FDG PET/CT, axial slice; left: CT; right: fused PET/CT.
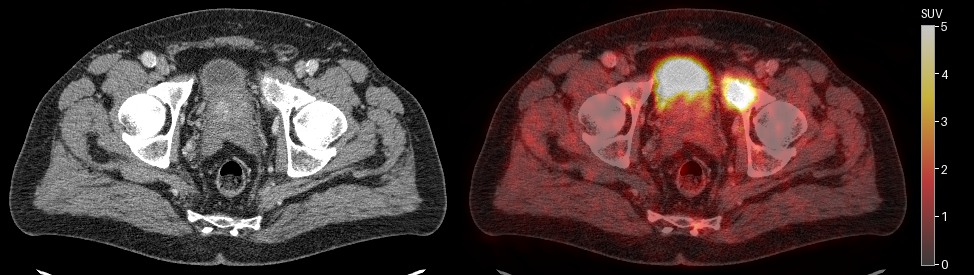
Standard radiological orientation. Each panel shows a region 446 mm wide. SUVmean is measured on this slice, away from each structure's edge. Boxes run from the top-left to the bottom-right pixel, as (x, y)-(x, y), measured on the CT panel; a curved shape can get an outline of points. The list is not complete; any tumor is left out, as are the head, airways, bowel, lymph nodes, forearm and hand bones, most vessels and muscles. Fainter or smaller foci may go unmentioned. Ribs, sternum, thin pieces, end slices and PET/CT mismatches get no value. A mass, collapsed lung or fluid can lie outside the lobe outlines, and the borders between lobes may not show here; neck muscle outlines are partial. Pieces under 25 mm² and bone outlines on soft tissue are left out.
Pelvis.
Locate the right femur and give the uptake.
At (118, 93)-(165, 138); SUVmean 0.8.
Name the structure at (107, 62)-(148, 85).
Right iliopsoas, SUVmean 0.9.
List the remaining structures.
Right gluteus medius: (59, 117)-(105, 167); SUVmean 1.1
Urinary bladder: (200, 59)-(246, 103); peak above SUV 5, the top of the scale
Sacrum: outline (188, 211) (199, 216) (229, 217) (234, 220) (259, 217) (259, 227) (239, 227) (233, 235) (230, 232) (232, 226) (208, 224) (201, 218) (190, 221) and (202, 227)-(210, 233)
Left femoral artery: (306, 60)-(319, 73)
Right gluteus minimus: (95, 125)-(131, 158); SUVmean 1.1
Left femur: (294, 100)-(347, 149); SUVmean 0.7
Left iliopsoas: (312, 68)-(354, 96); SUVmean 1.0
Right femoral vein: (156, 57)-(169, 75)
Right ilium, acetabulum and superior pubic ramus: (122, 79)-(192, 167); SUVmean 1.2
Left gluteus medius: (360, 156)-(389, 176) and (383, 132)-(391, 142)
Left gluteus maximus: (263, 171)-(415, 241); SUVmean 0.7
Left femoral vein: (295, 60)-(306, 76)
Right femoral artery: (141, 52)-(155, 67)
Right gluteus maximus: (42, 160)-(183, 235); SUVmean 0.8
Left ilium, acetabulum and superior pubic ramus: (262, 76)-(335, 176); SUVmean 1.2 away from the focus
Left gluteus minimus: outline (367, 120) (372, 126) (371, 144) (351, 164) (336, 167) (341, 157) (352, 147); SUVmean 1.1
A focus of increased uptake lies in the left hip bone, at (266, 80)-(293, 108); peak above SUV 5, the top of the scale.